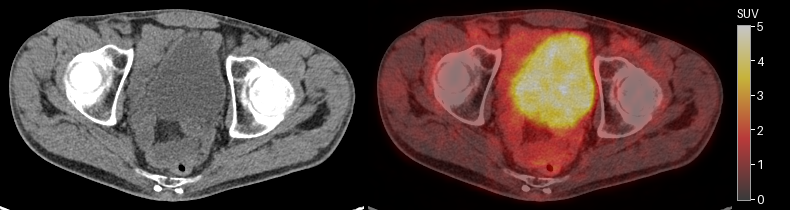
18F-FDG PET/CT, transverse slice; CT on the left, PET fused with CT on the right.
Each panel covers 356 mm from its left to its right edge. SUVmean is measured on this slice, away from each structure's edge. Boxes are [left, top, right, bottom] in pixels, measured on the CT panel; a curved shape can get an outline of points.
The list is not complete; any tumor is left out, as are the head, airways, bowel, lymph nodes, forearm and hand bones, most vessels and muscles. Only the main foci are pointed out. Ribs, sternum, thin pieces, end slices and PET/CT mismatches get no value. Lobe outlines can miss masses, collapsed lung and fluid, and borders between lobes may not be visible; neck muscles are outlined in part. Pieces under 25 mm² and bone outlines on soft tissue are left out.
Pelvis.
Urinary bladder [147, 32, 224, 117]: peak above SUV 5, the top of the scale. The left external iliac or femoral artery is at [256, 38, 271, 50]. Right external iliac or femoral artery: [99, 25, 112, 36]. Left external iliac or femoral vein at [239, 41, 255, 54]. The right external iliac or femoral vein is at [110, 32, 120, 44]. The left gluteus maximus is at [210, 135, 327, 182], SUVmean 0.6. Right gluteus maximus, outline 30,123 81,129 120,155 141,181 131,181 45,147 31,133, SUVmean 0.6. Left gluteus medius [302, 78, 344, 136]: SUVmean 0.7. Right gluteus medius [13, 52, 52, 124]: SUVmean 0.8. Left gluteus minimus outline 313,69 318,69 321,74 317,105 300,124 290,127 287,121 304,102 308,77: SUVmean 0.6. Right gluteus minimus outline 45,51 50,57 50,79 77,113 62,110 45,94 38,74 39,60: SUVmean 0.8. The left iliopsoas is at [259, 45, 300, 65], SUVmean 1.0. Right iliopsoas [59, 23, 103, 48]: SUVmean 0.8. The left hip bone around the acetabulum is at [225, 55, 283, 137], SUVmean 0.8. The right hip bone around the acetabulum is at [65, 45, 134, 125], SUVmean 0.6. Coccyx or lowest sacrum: outline 142,171 167,178 192,180 197,177 197,179 184,182 181,185 181,191 176,191 175,187 166,185 161,185 160,190 155,190 155,180 139,173. Left femur, [249, 71, 296, 117], SUVmean 0.5. Right femur: [65, 60, 104, 94].